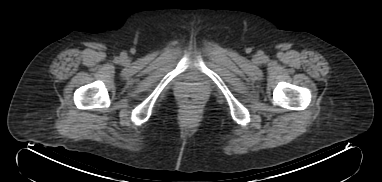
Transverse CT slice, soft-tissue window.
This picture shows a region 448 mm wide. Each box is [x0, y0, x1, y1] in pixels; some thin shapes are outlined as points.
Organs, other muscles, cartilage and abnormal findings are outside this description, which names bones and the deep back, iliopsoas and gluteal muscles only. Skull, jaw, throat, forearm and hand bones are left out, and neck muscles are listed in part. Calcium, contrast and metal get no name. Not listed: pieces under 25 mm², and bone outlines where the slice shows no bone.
The slice passes through the pelvis.
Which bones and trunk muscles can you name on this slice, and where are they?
Left ischium and pubic bone: outline 199,59 220,78 232,96 247,110 249,120 246,124 241,125 232,117 220,89 196,66. The right ischium and pubic bone are at outline 183,58 187,59 188,65 160,91 148,118 138,125 135,124 131,119 132,111. Left femur: [273, 81, 310, 109]. Right femur: [74, 80, 109, 109]. Left gluteus maximus: [226, 113, 311, 154]. The right gluteus maximus is at [60, 110, 140, 149]. Left iliopsoas at [268, 63, 286, 82]. Right iliopsoas at [96, 64, 113, 82].